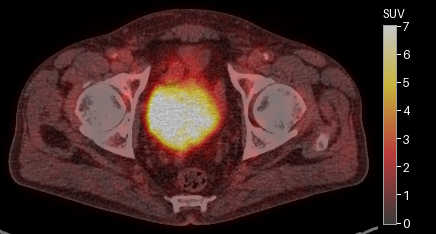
PET/CT with FDG, transverse slice; fused image.
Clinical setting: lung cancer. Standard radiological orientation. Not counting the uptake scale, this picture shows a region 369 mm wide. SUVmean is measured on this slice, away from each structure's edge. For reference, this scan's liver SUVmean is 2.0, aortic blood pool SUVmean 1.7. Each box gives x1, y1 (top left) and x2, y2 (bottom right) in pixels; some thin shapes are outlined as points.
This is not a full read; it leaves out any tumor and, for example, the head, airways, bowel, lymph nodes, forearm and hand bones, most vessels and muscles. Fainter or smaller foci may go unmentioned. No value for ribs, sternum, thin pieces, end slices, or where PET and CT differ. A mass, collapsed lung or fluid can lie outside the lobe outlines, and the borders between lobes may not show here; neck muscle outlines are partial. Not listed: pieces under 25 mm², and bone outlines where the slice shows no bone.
Pelvic level.
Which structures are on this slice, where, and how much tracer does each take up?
| Structure | Location | Uptake |
|---|---|---|
| urinary bladder | x1=149 y1=80 x2=224 y2=128 and x1=181 y1=50 x2=206 y2=67 | peak over SUV 7, where the scale ends |
| left femoral artery | x1=263 y1=50 x2=274 y2=60 | - |
| right femoral artery | x1=107 y1=48 x2=117 y2=58 | - |
| left femoral vein | x1=247 y1=51 x2=262 y2=66 | - |
| right external iliac or femoral vein | x1=118 y1=50 x2=132 y2=64 | - |
| left gluteus maximus | outline 347,147 353,150 354,166 343,177 286,187 242,206 215,207 215,202 232,188 263,171 283,165 325,161 | SUVmean about 0.8 |
| right gluteus maximus | outline 29,151 66,164 108,171 151,193 159,201 160,210 149,212 79,187 29,177 23,169 24,156 | SUVmean about 0.7 |
| left gluteus medius | x1=323 y1=147 x2=334 y2=153 | - |
| right gluteus medius | x1=24 y1=98 x2=60 y2=153 | SUVmean about 0.8 |
| right gluteus minimus | x1=50 y1=110 x2=82 y2=144 | SUVmean about 0.8 |
| left iliopsoas | x1=267 y1=56 x2=306 y2=78 | SUVmean about 0.8 |
| right iliopsoas | x1=72 y1=51 x2=109 y2=73 | SUVmean about 0.8 |
| left hip bone around the acetabulum | outline 227,65 238,73 259,74 271,81 265,90 261,89 262,92 260,90 252,96 251,104 256,102 257,117 266,127 293,131 288,140 243,160 247,141 243,98 232,83 | SUVmean about 1.0 |
| right ilium, acetabulum and superior pubic ramus | x1=86 y1=67 x2=149 y2=157 | SUVmean about 1.1 |
| sacrum | x1=166 y1=196 x2=214 y2=210 | SUVmean about 0.7 |
| left femur | x1=253 y1=83 x2=306 y2=133 and x1=314 y1=133 x2=328 y2=150 | SUVmean about 0.5 |
| right femur | x1=74 y1=84 x2=125 y2=131 | SUVmean about 0.5 |
Increased uptake in or close to the urinary bladder lies at x1=146 y1=85 x2=218 y2=150; peak over SUV 7, where the scale ends.